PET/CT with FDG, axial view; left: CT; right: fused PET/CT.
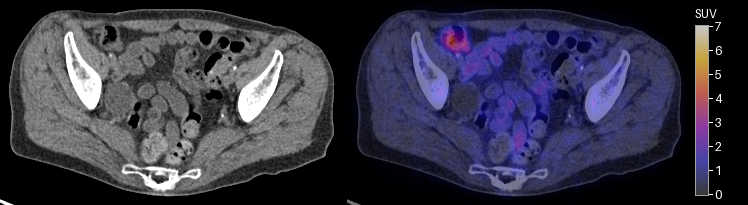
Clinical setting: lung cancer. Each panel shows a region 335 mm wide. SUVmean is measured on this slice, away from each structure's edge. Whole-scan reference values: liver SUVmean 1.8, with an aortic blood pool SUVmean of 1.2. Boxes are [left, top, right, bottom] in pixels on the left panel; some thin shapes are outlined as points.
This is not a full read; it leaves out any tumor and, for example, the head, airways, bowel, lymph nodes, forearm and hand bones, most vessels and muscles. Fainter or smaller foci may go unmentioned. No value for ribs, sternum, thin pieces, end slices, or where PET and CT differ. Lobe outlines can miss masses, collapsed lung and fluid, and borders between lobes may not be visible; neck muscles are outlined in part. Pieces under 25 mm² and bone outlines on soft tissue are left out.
Pelvic level.
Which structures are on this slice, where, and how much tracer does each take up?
Structures:
- Right external iliac artery: [108, 53, 115, 58]
- Left external iliac vein: [225, 70, 235, 83]
- Right external iliac vein: [109, 59, 118, 69]
- Left gluteus maximus: outline 311,115 312,135 299,148 254,160 219,177 206,174 220,156 239,144 298,123; mean SUV 0.5
- Right gluteus maximus: outline 25,87 43,109 62,123 76,127 110,147 118,156 121,174 111,174 96,163 37,142 26,126 22,98; mean SUV 0.5
- Left gluteus medius: outline 305,55 312,55 322,72 322,89 312,114 298,122 254,131 257,124 299,91 303,85 302,58; mean SUV 0.6
- Right gluteus medius: [23, 35, 65, 112] and [69, 113, 84, 123]; mean SUV 0.6
- Left gluteus minimus: outline 291,53 298,56 295,83 281,102 265,114 282,80 286,58; mean SUV 0.6
- Right gluteus minimus: [48, 32, 78, 102]; mean SUV 0.6
- Left iliopsoas muscle: outline 279,36 285,39 285,43 272,53 267,65 250,82 237,85 236,70 258,56; mean SUV 0.8
- Right iliopsoas muscle: outline 66,21 73,21 105,56 105,72 99,74 89,66; mean SUV 0.7
- Left iliac bone: [239, 50, 282, 120]; mean SUV 1.2
- Right iliac bone: [65, 32, 101, 108]; mean SUV 1.1
- Sacrum: [123, 164, 199, 189]; mean SUV 0.7